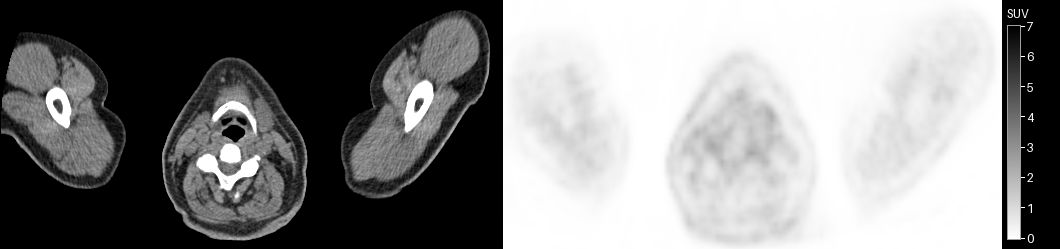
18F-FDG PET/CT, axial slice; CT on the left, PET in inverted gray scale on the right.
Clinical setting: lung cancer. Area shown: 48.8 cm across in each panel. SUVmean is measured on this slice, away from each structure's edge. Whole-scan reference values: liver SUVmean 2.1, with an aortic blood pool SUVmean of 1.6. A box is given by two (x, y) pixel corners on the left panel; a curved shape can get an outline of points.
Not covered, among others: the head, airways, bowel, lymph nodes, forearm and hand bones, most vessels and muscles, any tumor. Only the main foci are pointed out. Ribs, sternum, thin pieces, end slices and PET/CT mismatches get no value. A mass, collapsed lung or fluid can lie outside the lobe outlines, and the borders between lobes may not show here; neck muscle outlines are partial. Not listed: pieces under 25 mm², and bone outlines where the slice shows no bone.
Level of the middle cervical spine.
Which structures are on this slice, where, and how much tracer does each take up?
The left humerus is at (404, 79)-(432, 132), SUVmean 0.5. The right humerus is at (46, 87)-(70, 127), SUVmean 0.6. The cervical vertebrae (parts of two levels) are at (221, 144)-(239, 161) and (198, 154)-(216, 167) and (254, 156)-(259, 160) and (243, 159)-(254, 164) and outline (206, 162) (214, 162) (224, 176) (233, 176) (243, 165) (256, 162) (257, 167) (253, 175) (240, 176) (230, 189) (226, 189) (221, 187) (220, 179) (213, 170) (203, 169).